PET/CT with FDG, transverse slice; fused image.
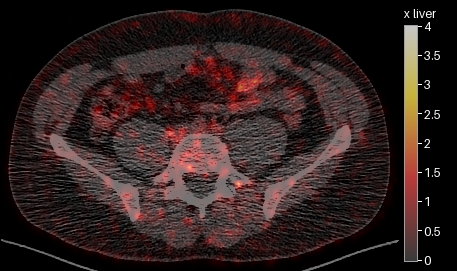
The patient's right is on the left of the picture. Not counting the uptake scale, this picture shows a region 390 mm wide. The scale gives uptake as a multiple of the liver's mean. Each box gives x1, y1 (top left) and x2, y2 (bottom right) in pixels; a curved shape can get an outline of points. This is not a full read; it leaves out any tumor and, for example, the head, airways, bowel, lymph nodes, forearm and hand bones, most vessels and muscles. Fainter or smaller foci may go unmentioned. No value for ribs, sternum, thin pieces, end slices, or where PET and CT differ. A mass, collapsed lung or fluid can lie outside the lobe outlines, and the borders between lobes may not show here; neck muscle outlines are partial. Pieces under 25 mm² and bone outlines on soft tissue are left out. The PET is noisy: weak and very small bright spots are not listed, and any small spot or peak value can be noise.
Level of the iliac crests.
| Structure | Location | Uptake |
|---|---|---|
| left common iliac artery | x1=212 y1=123 x2=223 y2=133 | - |
| right common iliac artery | x1=192 y1=117 x2=204 y2=125 | - |
| left iliac vein | x1=192 y1=126 x2=206 y2=131 | - |
| right iliac vein | x1=170 y1=126 x2=186 y2=140 | - |
| left deep back muscles | x1=210 y1=198 x2=261 y2=243 | mean uptake 0.3 times the liver's |
| right deep back muscles | x1=142 y1=195 x2=195 y2=243 | mean uptake 0.3 times the liver's |
| left gluteus medius | outline 336,155 340,158 340,167 326,187 288,210 279,208 282,198 293,186 | mean uptake 0.2 times the liver's |
| right gluteus medius | outline 62,160 77,164 106,184 120,198 123,210 116,213 106,203 82,190 64,173 | mean uptake 0.2 times the liver's |
| left psoas | x1=225 y1=117 x2=284 y2=167 | mean uptake 0.1 times the liver's |
| left iliopsoas | outline 301,155 304,157 297,167 277,179 270,177 273,171 | - |
| right iliopsoas | x1=73 y1=120 x2=169 y2=180 | mean uptake 0.2 times the liver's |
| left ilium | outline 344,123 351,131 348,148 333,154 317,170 293,185 278,200 274,214 265,219 262,206 268,184 291,177 308,166 324,151 | mean uptake 0.4 times the liver's |
| right ilium | outline 51,132 60,135 76,154 108,177 137,188 140,206 137,220 130,219 121,197 112,188 80,163 53,150 48,136 | mean uptake 0.4 times the liver's |
| vertebra | outline 199,134 217,137 226,149 232,168 249,181 238,183 227,177 224,187 232,196 207,203 203,217 199,216 199,208 194,203 178,197 167,199 176,188 174,177 155,182 167,168 176,146 188,135 | mean uptake 0.6 times the liver's |